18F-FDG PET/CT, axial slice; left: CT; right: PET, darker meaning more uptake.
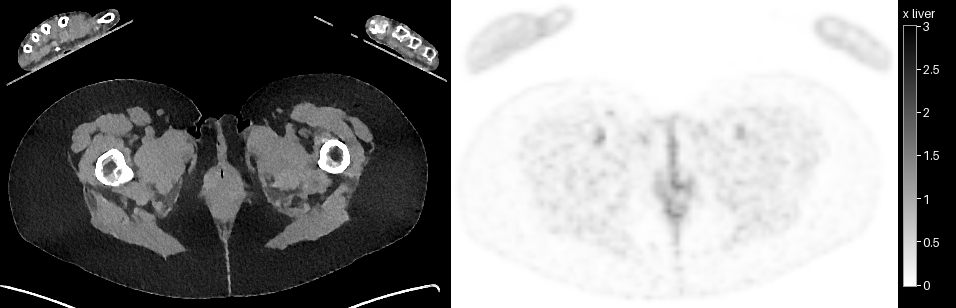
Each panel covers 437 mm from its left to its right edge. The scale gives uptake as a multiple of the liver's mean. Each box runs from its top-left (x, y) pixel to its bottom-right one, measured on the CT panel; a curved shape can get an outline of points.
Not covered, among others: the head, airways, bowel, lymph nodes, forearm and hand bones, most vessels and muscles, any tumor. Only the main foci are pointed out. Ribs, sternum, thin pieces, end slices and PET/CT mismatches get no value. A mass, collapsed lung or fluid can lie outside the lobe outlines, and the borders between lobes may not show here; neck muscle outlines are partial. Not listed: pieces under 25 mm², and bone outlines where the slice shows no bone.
Upper thighs.
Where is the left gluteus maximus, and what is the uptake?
At (277, 187) to (349, 245); mean uptake 0.2 times the liver's.
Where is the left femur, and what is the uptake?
At (318, 139) to (349, 173); mean uptake 0.2 times the liver's.
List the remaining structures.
Right gluteus maximus: (90, 195) to (176, 252); mean uptake 0.2 times the liver's
Right femur: (96, 148) to (131, 185); mean uptake 0.2 times the liver's